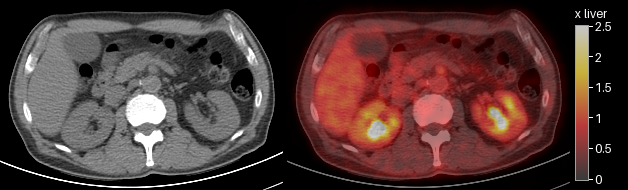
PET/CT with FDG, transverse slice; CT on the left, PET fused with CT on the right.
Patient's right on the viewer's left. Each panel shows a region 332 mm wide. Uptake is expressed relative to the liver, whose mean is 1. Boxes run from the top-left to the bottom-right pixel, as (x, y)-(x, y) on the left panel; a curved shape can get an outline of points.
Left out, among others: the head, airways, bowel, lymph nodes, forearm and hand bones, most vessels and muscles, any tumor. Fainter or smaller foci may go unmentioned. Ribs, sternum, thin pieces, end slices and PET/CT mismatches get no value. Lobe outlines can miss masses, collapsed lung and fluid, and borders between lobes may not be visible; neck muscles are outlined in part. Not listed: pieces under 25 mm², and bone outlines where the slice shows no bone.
Abdominal level.
| Structure | Location | Uptake |
|---|---|---|
| left adrenal | (174, 83)-(185, 88) | - |
| gallbladder | (63, 32)-(99, 60) | about 0.4 x liver |
| left kidney | (183, 91)-(239, 140) | about 1.3 x liver |
| right kidney | (63, 102)-(113, 147) | about 1.4 x liver |
| liver | (28, 29)-(79, 136) | mean uptake on this slice 1.0 times the whole liver's mean |
| pancreas | (112, 52)-(153, 82) and (173, 65)-(179, 69) | about 0.7 x liver |
| aorta | (141, 75)-(161, 92) | about 0.8 x liver |
| IVC | (105, 84)-(125, 102) | about 0.8 x liver |
| portal or splenic vein | (140, 61)-(147, 68) | - |
| left paraspinal muscles | (154, 136)-(208, 167) | about 0.4 x liver |
| right paraspinal muscles | (85, 142)-(144, 170) | about 0.4 x liver |
| left psoas muscle | (167, 101)-(175, 124) | - |
| right psoas muscle | (116, 110)-(125, 131) | - |
| vertebra | (126, 95)-(165, 125) and outline (153, 132) (157, 133) (160, 139) (152, 144) (152, 164) (147, 165) (145, 147) (136, 139) (136, 136) (141, 134) (147, 137) | - |
| right ribs | (24, 103)-(30, 121) and (55, 144)-(69, 151) | - |
| left ribs | (252, 56)-(256, 63) and (255, 90)-(261, 105) and (232, 130)-(242, 139) | - |
On PET there is increased uptake at (202, 108)-(219, 129), in or next to the left kidney (peak above the display maximum of 2.5 x liver). Increased uptake in or close to the right kidney lies at (81, 120)-(99, 138); peak above the display maximum of 2.5 x liver.